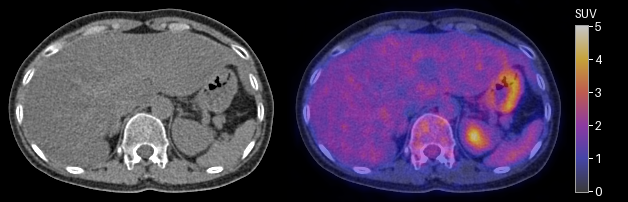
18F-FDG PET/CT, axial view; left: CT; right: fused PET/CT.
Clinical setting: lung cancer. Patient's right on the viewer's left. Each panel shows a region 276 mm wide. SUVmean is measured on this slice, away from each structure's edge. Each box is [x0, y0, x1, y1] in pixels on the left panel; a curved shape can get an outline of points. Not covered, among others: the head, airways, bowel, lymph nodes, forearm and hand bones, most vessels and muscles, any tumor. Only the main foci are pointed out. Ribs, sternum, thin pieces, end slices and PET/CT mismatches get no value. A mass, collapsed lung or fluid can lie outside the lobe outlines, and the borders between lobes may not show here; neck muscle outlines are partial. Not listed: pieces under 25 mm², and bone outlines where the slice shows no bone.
The slice passes through the abdomen.
| Structure | Location | Uptake |
|---|---|---|
| right adrenal gland | [110, 116, 120, 135] | - |
| left kidney | [173, 118, 214, 155] | SUVmean about 2.8 |
| liver | [25, 31, 234, 164] | SUVmean about 1.8 |
| spleen | [199, 121, 254, 164] | SUVmean about 2.0 |
| stomach | [196, 67, 237, 112] | SUVmean about 2.9 |
| aorta | [152, 98, 172, 118] | SUVmean about 1.6 |
| inferior vena cava | [115, 99, 137, 115] | SUVmean about 1.2 |
| portal and splenic vein | [204, 113, 209, 121] and [213, 118, 220, 124] | - |
| left deep back muscles | [152, 164, 201, 183] | SUVmean about 0.6 |
| right deep back muscles | [95, 164, 143, 181] | SUVmean about 0.8 |
| vertebra | [122, 113, 167, 169] | SUVmean about 2.1 |
| right ribs | [45, 47, 57, 53] and [24, 70, 34, 83] and [16, 104, 21, 121] and [31, 144, 46, 160] and [65, 167, 81, 172] | - |
| left ribs | [232, 45, 248, 57] and [250, 74, 257, 87] and [258, 104, 263, 118] and [244, 141, 254, 157] and [208, 167, 223, 172] | - |
Increased uptake in or close to the left kidney lies at [183, 132, 191, 140]; peak SUV 4.6 in this picture.